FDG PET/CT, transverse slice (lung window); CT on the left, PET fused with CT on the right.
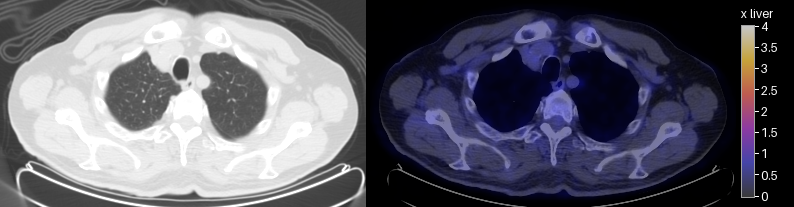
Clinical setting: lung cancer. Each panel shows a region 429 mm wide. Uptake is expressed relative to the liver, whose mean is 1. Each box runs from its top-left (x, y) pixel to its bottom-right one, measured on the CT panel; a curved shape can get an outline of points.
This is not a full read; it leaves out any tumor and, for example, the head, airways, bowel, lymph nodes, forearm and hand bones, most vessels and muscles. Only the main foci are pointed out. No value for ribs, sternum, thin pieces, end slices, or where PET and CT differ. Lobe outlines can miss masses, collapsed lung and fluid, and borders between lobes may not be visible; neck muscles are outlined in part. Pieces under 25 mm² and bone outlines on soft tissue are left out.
The slice passes through the chest.
| Structure | Location | Uptake |
|---|---|---|
| upper lobe of the left lung | (199, 52) to (267, 139) | about 0.2 x liver |
| upper lobe of the right lung | (104, 52) to (180, 130) | about 0.2 x liver |
| left paraspinal muscles | (188, 138) to (211, 161) | about 0.4 x liver |
| right paraspinal muscles | (154, 136) to (178, 160) | about 0.4 x liver |
| left clavicle | (206, 28) to (232, 46) | about 0.6 x liver |
| right clavicle | (143, 23) to (178, 43) | about 0.5 x liver |
| left scapula | outline (299, 121) (307, 122) (311, 130) (305, 136) (294, 139) (272, 159) (271, 166) (276, 172) (275, 176) (260, 176) (266, 166) (266, 159) (261, 154) (239, 160) (230, 170) (226, 169) (231, 161) (242, 154) (278, 145) (290, 126) | about 0.4 x liver |
| right scapula | outline (62, 108) (72, 109) (89, 135) (107, 138) (126, 147) (138, 159) (138, 165) (136, 166) (133, 157) (122, 148) (101, 143) (94, 152) (98, 168) (82, 167) (80, 164) (89, 158) (89, 149) (72, 127) (57, 121) (56, 112) | about 0.4 x liver |
| vertebrae (parts of three levels) | (176, 90) to (200, 102) and (173, 103) to (201, 122) and outline (171, 126) (178, 126) (184, 132) (195, 128) (200, 129) (200, 133) (186, 145) (184, 164) (181, 162) (179, 138) and (155, 131) to (169, 142) | - |
| right ribs | (122, 48) to (140, 61) and (98, 73) to (107, 89) and (96, 98) to (105, 112) and (168, 104) to (172, 111) and (109, 124) to (161, 140) | - |
| left ribs | (235, 49) to (255, 66) and (268, 88) to (277, 104) and (204, 108) to (206, 114) and (257, 120) to (268, 133) and (210, 136) to (239, 150) | - |